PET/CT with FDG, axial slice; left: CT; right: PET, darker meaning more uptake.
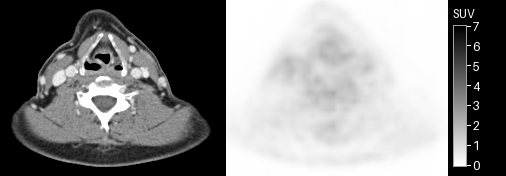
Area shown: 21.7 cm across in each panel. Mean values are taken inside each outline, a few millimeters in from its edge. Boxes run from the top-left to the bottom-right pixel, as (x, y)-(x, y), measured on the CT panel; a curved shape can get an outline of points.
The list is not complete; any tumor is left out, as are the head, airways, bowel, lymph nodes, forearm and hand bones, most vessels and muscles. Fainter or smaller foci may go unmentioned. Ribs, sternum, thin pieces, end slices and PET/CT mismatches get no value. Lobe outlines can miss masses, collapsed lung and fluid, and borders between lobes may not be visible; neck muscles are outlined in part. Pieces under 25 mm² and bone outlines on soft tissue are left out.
Middle of the neck.
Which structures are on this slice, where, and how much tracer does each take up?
The left deep back muscles (part) are at (114, 121)-(131, 138). The right deep back muscles (part) are at (77, 124)-(91, 135). The cervical vertebrae (parts of two levels) are at (97, 76)-(108, 80) and outline (91, 84) (97, 88) (122, 85) (117, 90) (120, 94) (136, 91) (131, 98) (125, 99) (128, 104) (125, 109) (111, 114) (107, 130) (101, 126) (97, 113) (78, 101) (78, 91) (88, 93).